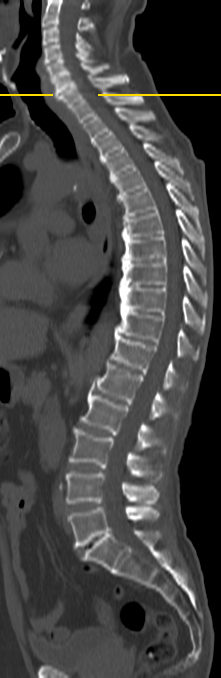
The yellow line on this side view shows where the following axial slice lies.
The line crosses the C7 vertebral body.
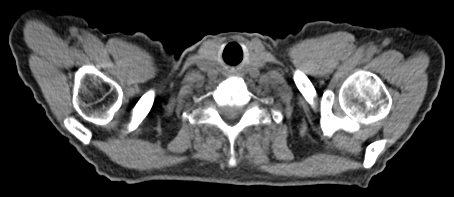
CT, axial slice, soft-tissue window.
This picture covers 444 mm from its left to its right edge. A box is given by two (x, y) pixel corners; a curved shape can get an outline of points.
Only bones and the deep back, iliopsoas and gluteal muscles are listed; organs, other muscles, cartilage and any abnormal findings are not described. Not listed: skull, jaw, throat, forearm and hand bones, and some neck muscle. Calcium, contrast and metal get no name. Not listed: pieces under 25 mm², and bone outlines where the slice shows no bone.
Part of C6 at (225, 79)-(242, 82). C7 vertebra: (213, 82)-(252, 104). The part of T1 is at outline (256, 108) (270, 116) (270, 124) (246, 124) (233, 139) (232, 148) (228, 136) (215, 122) (193, 124) (188, 118) (196, 109) (213, 109) (219, 119) (232, 128) (239, 124) (245, 113). Left 1st rib at (272, 110)-(281, 122). Left clavicle: (294, 70)-(315, 103). Right clavicle: (124, 90)-(153, 132). The left humerus is at (339, 71)-(391, 125). Right humerus: (73, 65)-(122, 124). Left scapula at (320, 92)-(364, 135) and (364, 139)-(386, 167). Right scapula at (65, 117)-(90, 144). Left deep back muscles at (239, 129)-(266, 160). The right deep back muscles are at (195, 126)-(224, 156).